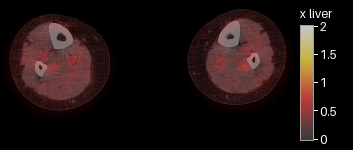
[18F]FDG PET/CT, axial slice; PET fused with CT.
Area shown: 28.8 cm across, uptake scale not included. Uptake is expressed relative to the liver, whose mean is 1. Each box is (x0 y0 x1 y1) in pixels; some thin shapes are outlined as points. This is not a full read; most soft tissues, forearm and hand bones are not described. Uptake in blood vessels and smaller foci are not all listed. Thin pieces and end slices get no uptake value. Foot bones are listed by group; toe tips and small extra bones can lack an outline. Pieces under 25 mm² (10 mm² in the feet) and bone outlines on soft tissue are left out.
Lower legs.
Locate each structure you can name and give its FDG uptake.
Left fibula at (247 53 259 68). The right fibula is at (35 61 46 75). Left tibia (218 20 240 47): mean uptake 0.1 times the liver's. The right tibia is at (49 23 72 49), mean uptake 0.1 times the liver's.